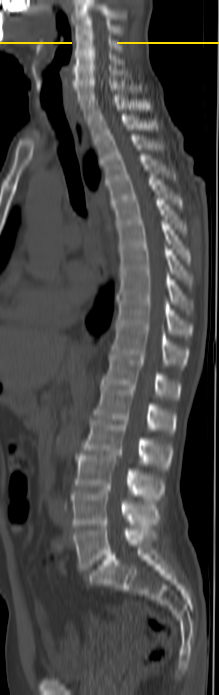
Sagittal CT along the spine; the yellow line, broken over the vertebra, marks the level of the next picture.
The line runs through the body of C4.
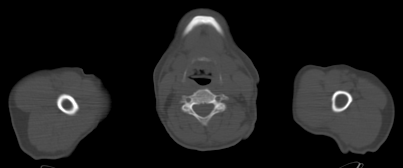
Transverse CT slice, bone window.
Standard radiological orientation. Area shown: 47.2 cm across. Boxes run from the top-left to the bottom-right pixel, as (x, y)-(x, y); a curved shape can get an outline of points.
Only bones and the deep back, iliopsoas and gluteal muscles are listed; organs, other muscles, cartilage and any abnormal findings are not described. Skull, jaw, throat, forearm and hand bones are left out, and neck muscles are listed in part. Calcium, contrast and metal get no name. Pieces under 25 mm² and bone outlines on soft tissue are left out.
| Structure | Location |
|---|---|
| C4 vertebra | (181, 89)-(227, 124) |
| left humerus | (332, 90)-(352, 112) |
| right humerus | (56, 93)-(77, 114) |